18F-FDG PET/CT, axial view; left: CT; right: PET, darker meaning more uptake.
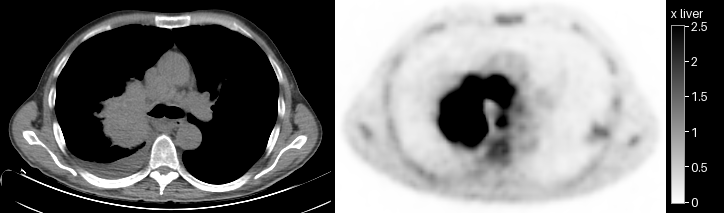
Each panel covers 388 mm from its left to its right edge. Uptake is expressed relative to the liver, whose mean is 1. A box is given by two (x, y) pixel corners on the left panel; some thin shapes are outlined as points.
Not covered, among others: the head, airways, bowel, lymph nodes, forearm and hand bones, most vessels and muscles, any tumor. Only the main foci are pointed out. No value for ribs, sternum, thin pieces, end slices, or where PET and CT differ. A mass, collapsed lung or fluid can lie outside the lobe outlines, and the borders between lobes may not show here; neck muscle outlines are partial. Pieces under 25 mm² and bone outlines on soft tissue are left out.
Chest.
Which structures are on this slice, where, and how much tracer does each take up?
Left lower lobe, (182, 115)-(263, 184), mean uptake 0.3 times the liver's. The right lower lobe is at (63, 118)-(135, 162), mean uptake 0.3 times the liver's. Left upper lobe, (173, 26)-(277, 149), mean uptake 0.2 times the liver's outside the focus. Right upper lobe, (55, 25)-(172, 131), mean uptake 0.3 times the liver's. The aorta is at (158, 51)-(189, 84) and (176, 122)-(202, 149), mean uptake 0.8 times the liver's. The pulmonary artery is at (187, 93)-(208, 116). The left deep back muscles are at (166, 181)-(194, 196), mean uptake 0.6 times the liver's. The right deep back muscles are at (134, 179)-(157, 194), mean uptake 0.7 times the liver's. Left scapula at outline (299, 136) (305, 137) (305, 141) (300, 147) (290, 147) (284, 150) (271, 169) (255, 177) (271, 166) (279, 153). Right scapula at outline (24, 131) (33, 132) (62, 165) (71, 168) (76, 173) (74, 174) (68, 169) (59, 166) (48, 150) (41, 144) (29, 143) (24, 136). Sternum at (156, 16)-(189, 27). The vertebrae (parts of two levels) are at (150, 136)-(177, 168) and (152, 172)-(160, 176) and (150, 173)-(177, 190) and (167, 173)-(175, 176), mean uptake 1.7 times the liver's. Right ribs at (84, 29)-(101, 39) and (54, 56)-(67, 75) and (49, 89)-(54, 106) and (53, 124)-(64, 151) and outline (147, 166) (150, 168) (148, 174) (126, 186) (95, 185) (83, 176) (83, 173) (87, 173) (102, 180) (117, 180) (140, 172). Left ribs: (270, 59)-(281, 81) and (278, 98)-(283, 115) and (267, 128)-(278, 154) and outline (178, 166) (195, 179) (216, 186) (226, 185) (244, 176) (248, 177) (233, 189) (204, 190) (182, 176) (177, 169).
An area of increased uptake lies in the chest, right of the midline, next to the right upper lobe and the right lower lobe, covering (101, 73)-(187, 150); peak above 2.5 times the liver's mean, the top of the scale. A focus of increased uptake lies in the left upper lobe, at (260, 130)-(270, 134); peak uptake 1.4 times the liver's mean.